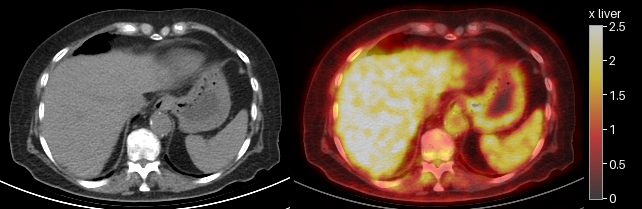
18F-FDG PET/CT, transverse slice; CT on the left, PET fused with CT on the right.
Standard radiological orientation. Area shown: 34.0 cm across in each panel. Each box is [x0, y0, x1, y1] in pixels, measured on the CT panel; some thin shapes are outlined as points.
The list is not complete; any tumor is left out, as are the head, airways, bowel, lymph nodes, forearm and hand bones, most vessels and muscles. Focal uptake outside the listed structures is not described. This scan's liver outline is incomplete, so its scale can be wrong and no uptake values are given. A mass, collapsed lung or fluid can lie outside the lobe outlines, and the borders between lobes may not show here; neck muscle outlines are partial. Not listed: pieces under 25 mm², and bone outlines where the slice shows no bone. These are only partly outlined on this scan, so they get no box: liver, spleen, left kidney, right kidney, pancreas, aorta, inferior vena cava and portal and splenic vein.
Level of the lung bases and upper abdomen.
Right middle lobe: [78, 34, 107, 52]. The stomach is at [180, 65, 230, 130] and [169, 97, 193, 132]. The right ventricle is at [165, 51, 197, 77]. Left deep back muscles at [148, 174, 185, 189]. Right deep back muscles: [109, 174, 139, 190]. The vertebrae (parts of two levels) are at [128, 135, 158, 160] and [127, 163, 159, 178] and [140, 184, 148, 190]. The right ribs are at [53, 48, 67, 61] and [41, 73, 47, 86] and [39, 103, 42, 119] and [40, 136, 53, 161] and [79, 180, 107, 187]. Left ribs at [237, 51, 248, 62] and [251, 78, 257, 91] and [252, 104, 255, 119] and [237, 139, 249, 159] and [196, 174, 219, 182].